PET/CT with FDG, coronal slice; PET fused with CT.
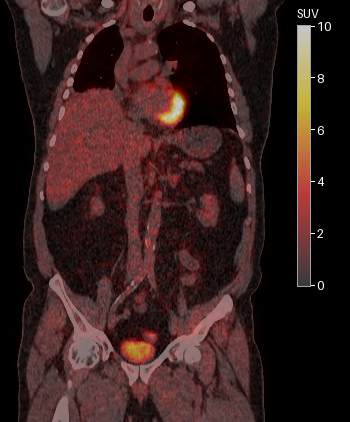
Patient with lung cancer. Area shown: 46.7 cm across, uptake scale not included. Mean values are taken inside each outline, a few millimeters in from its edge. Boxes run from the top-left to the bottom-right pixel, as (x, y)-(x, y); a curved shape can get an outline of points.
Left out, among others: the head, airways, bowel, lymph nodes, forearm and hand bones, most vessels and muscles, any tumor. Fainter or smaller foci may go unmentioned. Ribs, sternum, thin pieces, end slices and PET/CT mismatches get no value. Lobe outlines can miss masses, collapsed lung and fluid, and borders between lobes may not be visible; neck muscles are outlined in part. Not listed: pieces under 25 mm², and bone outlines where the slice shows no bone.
The plane lies in the middle of the trunk.
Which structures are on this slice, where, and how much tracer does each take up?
[{"structure": "left adrenal", "location": "(166, 167)-(180, 187)"}, {"structure": "bladder", "location": "(120, 341)-(154, 361)", "uptake": "SUV up to 7.0 here"}, {"structure": "left kidney", "location": "(195, 193)-(218, 226)", "uptake": "mean SUV 1.7"}, {"structure": "right kidney", "location": "(90, 195)-(103, 215)"}, {"structure": "liver", "location": "(46, 90)-(149, 209)", "uptake": "mean SUV 1.8"}, {"structure": "lower lobe of the left lung", "location": "(177, 107)-(236, 130)", "uptake": "mean SUV 0.2"}, {"structure": "middle lobe of the right lung", "location": "(73, 77)-(113, 91)", "uptake": "mean SUV 0.6"}, {"structure": "upper lobe of the left lung", "location": "(157, 24)-(229, 115)", "uptake": "mean SUV 0.5"}, {"structure": "upper lobe of the right lung", "location": "(75, 26)-(121, 80)", "uptake": "mean SUV 0.4"}, {"structure": "pancreas", "location": "(187, 161)-(203, 172)"}, {"structure": "spleen", "location": "(230, 158)-(243, 202)"}, {"structure": "stomach with its contents", "location": "(164, 126)-(221, 157)", "uptake": "mean SUV 0.9"}, {"structure": "left lobe of the thyroid", "location": "(146, 9)-(162, 29)", "uptake": "mean SUV 1.5"}, {"structure": "right lobe of the thyroid", "location": "(132, 0)-(145, 29)", "uptake": "mean SUV 1.0"}, {"structure": "heart muscle", "location": "(160, 98)-(182, 127)", "uptake": "mean SUV 8.3"}, {"structure": "left atrium", "location": "(133, 88)-(169, 119)", "uptake": "mean SUV 1.8"}, {"structure": "right atrium", "location": "(130, 109)-(137, 117)"}, {"structure": "left ventricle", "location": "(162, 103)-(171, 119)"}, {"structure": "aorta", "location": "(144, 191)-(161, 267) and (136, 43)-(157, 59)", "uptake": "mean SUV 1.5"}, {"structure": "left common iliac artery", "location": "(147, 268)-(157, 292)"}, {"structure": "left iliac artery", "location": "(169, 309)-(176, 322)"}, {"structure": "right iliac artery", "location": "outline (144, 268) (147, 270) (144, 277) (109, 314) (109, 309) (115, 298) (125, 290) (140, 270)"}, {"structure": "left iliac vein", "location": "(169, 319)-(176, 335)"}, {"structure": "right iliac vein", "location": "(108, 313)-(114, 329)"}, {"structure": "right common iliac vein", "location": "(125, 270)-(135, 282)"}, {"structure": "IVC", "location": "(123, 141)-(141, 263) and (130, 116)-(143, 138)", "uptake": "mean SUV 1.4"}, {"structure": "portal or splenic vein", "location": "(178, 159)-(187, 168)"}, {"structure": "pulmonary artery", "location": "(129, 60)-(158, 80)", "uptake": "mean SUV 1.4"}, {"structure": "right gluteus medius", "location": "(35, 294)-(56, 346)", "uptake": "mean SUV 1.3"}, {"structure": "left gluteus minimus", "location": "(213, 324)-(221, 340) and (222, 313)-(227, 318)"}, {"structure": "right gluteus minimus", "location": "(54, 296)-(69, 346)", "uptake": "mean SUV 1.2"}, {"structure": "left iliopsoas muscle", "location": "(176, 293)-(220, 333) and (199, 353)-(213, 383)", "uptake": "mean SUV 1.3"}, {"structure": "right iliopsoas muscle", "location": "(65, 279)-(110, 329) and (70, 373)-(79, 385)", "uptake": "mean SUV 0.9"}, {"structure": "left iliac bone, acetabulum and pubis", "location": "outline (224, 294) (229, 294) (231, 298) (229, 312) (225, 312) (221, 318) (213, 320) (201, 340) (192, 340) (185, 347) (182, 359) (177, 359) (176, 361) (175, 359) (170, 361) (166, 357) (162, 359) (159, 365) (149, 373) (147, 382) (143, 382) (140, 376) (140, 366) (155, 360) (164, 352) (167, 345) (178, 336) (190, 336) (197, 324) (219, 307)", "uptake": "mean SUV 1.1"}, {"structure": "right iliac bone and acetabulum", "location": "outline (54, 274) (58, 274) (61, 279) (70, 303) (83, 315) (87, 323) (96, 330) (100, 330) (107, 338) (112, 347) (112, 353) (107, 359) (103, 359) (100, 349) (97, 350) (91, 342) (76, 342) (73, 338) (75, 328) (68, 316) (68, 311) (60, 296) (54, 292) (49, 284)", "uptake": "mean SUV 1.1"}, {"structure": "right pubis", "location": "(120, 362)-(137, 385)", "uptake": "mean SUV 1.4"}, {"structure": "left clavicle", "location": "(183, 2)-(193, 12)", "uptake": "mean SUV 1.2"}, {"structure": "right clavicle", "location": "(101, 0)-(111, 7)"}, {"structure": "left femur", "location": "(184, 347)-(199, 363)", "uptake": "mean SUV 0.8"}, {"structure": "right femur", "location": "(68, 339)-(98, 370) and (53, 394)-(67, 421) and (68, 381)-(70, 387)", "uptake": "mean SUV 0.7"}, {"structure": "right humerus", "location": "(42, 0)-(66, 16)", "uptake": "mean SUV 0.6"}, {"structure": "right ribs", "location": "(103, 21)-(114, 27) and (86, 36)-(92, 42) and (77, 51)-(81, 59) and (71, 64)-(76, 72) and (68, 79)-(72, 85) and (63, 90)-(67, 98) and (58, 107)-(64, 119) and (50, 137)-(55, 145) and (44, 161)-(47, 170) and (40, 191)-(42, 198)"}, {"structure": "left ribs", "location": "(183, 21)-(194, 27) and (207, 34)-(212, 40) and (220, 54)-(224, 63) and (225, 73)-(229, 82) and (228, 88)-(232, 97) and (232, 103)-(236, 113) and (237, 126)-(243, 138) and (244, 158)-(248, 168) and (246, 184)-(249, 192)"}]